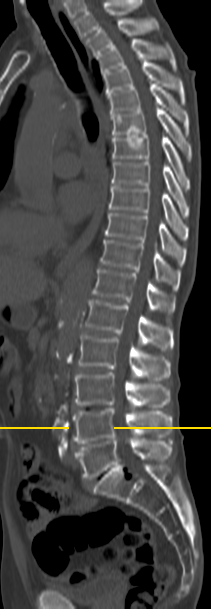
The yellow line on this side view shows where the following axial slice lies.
The line crosses the L4 vertebral body.
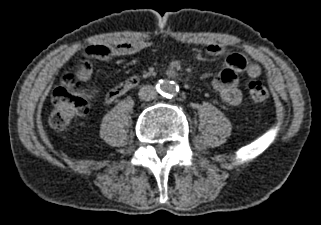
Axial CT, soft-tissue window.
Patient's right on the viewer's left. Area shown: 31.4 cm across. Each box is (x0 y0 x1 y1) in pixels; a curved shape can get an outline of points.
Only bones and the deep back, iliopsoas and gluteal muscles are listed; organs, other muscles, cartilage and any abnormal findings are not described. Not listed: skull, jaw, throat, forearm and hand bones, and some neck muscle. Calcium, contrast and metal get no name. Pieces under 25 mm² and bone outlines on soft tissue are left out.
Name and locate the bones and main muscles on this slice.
The L4 vertebra is at (136 104 190 202). The part of L5 is at (131 147 143 163) and (179 151 189 162). Left ilium at outline 278,123 277,134 261,153 244,162 236,162 236,152 241,147 257,140. Left deep back muscles at (171 164 224 207). Right deep back muscles: (97 164 155 205). Left psoas at (197 103 229 145). Right psoas at (102 101 130 145).